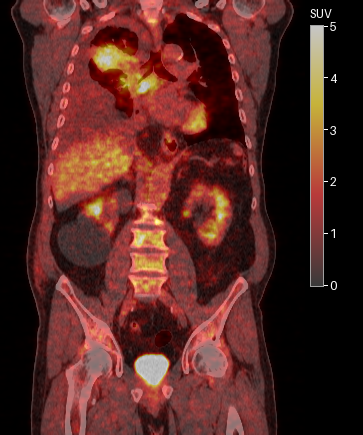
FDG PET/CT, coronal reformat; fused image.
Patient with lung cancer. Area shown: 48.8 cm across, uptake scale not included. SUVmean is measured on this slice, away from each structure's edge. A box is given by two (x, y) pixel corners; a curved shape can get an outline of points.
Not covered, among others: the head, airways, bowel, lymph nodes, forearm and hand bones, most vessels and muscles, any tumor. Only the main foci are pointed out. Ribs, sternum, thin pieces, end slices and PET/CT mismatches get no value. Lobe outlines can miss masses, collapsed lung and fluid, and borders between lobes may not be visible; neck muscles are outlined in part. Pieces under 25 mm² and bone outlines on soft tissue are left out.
The plane lies in the middle of the trunk.
[{"structure": "left adrenal", "location": "(178, 169)-(181, 177)"}, {"structure": "right adrenal", "location": "(122, 171)-(130, 183)"}, {"structure": "bladder", "location": "(134, 354)-(168, 381)", "uptake": "peak above the display maximum of SUV 5"}, {"structure": "left kidney", "location": "(185, 184)-(231, 245)", "uptake": "mean SUV 2.5"}, {"structure": "right kidney", "location": "(76, 202)-(117, 248) and (127, 195)-(130, 203)", "uptake": "mean SUV 1.2"}, {"structure": "liver", "location": "(51, 141)-(133, 211)", "uptake": "mean SUV 2.4"}, {"structure": "upper lobe of the left lung", "location": "(164, 15)-(236, 111)", "uptake": "mean SUV 0.5"}, {"structure": "spleen", "location": "(231, 142)-(241, 155)"}, {"structure": "heart muscle", "location": "(183, 105)-(205, 132)", "uptake": "mean SUV 3.0"}, {"structure": "left atrium", "location": "(147, 90)-(187, 123)", "uptake": "mean SUV 1.5"}, {"structure": "aorta", "location": "(148, 165)-(170, 201) and (164, 45)-(181, 59)", "uptake": "mean SUV 1.9"}, {"structure": "left iliac vein", "location": "outline (160, 289) (165, 289) (169, 292) (181, 309) (186, 319) (184, 327) (178, 320) (178, 315) (173, 307) (160, 301)", "uptake": "mean SUV 1.4"}, {"structure": "right iliac vein", "location": "(118, 291)-(131, 321)", "uptake": "mean SUV 1.7"}, {"structure": "portal or splenic vein", "location": "(209, 159)-(214, 162)"}, {"structure": "pulmonary artery", "location": "(173, 64)-(189, 78)", "uptake": "mean SUV 1.4"}, {"structure": "left gluteus medius", "location": "(239, 292)-(254, 348)", "uptake": "mean SUV 0.9"}, {"structure": "right gluteus medius", "location": "(46, 292)-(67, 363)", "uptake": "mean SUV 0.9"}, {"structure": "left gluteus minimus", "location": "(225, 304)-(240, 353)", "uptake": "mean SUV 1.0"}, {"structure": "right gluteus minimus", "location": "(66, 304)-(81, 357)", "uptake": "mean SUV 1.1"}, {"structure": "left iliopsoas muscle", "location": "outline (168, 231) (175, 232) (175, 235) (187, 251) (194, 276) (195, 299) (199, 306) (203, 306) (212, 296) (231, 283) (231, 290) (222, 305) (218, 306) (210, 316) (197, 325) (193, 325) (188, 315) (178, 305) (170, 288) (168, 263) (170, 247) (166, 241) and (218, 382)-(227, 393) and (230, 366)-(231, 370)", "uptake": "mean SUV 0.9"}, {"structure": "right iliopsoas muscle", "location": "outline (123, 227) (128, 229) (128, 258) (130, 259) (126, 270) (126, 286) (111, 318) (106, 323) (95, 316) (86, 306) (82, 305) (82, 302) (77, 297) (77, 291) (81, 291) (95, 300) (103, 299) (106, 262) (113, 242)", "uptake": "mean SUV 1.0"}, {"structure": "left iliac bone and acetabulum", "location": "outline (240, 276) (245, 279) (247, 288) (231, 304) (223, 322) (222, 331) (219, 334) (219, 346) (217, 348) (203, 348) (194, 355) (192, 353) (187, 358) (187, 368) (189, 370) (184, 372) (181, 360) (185, 343) (192, 335) (192, 332) (208, 319) (218, 307) (223, 305) (235, 281)", "uptake": "mean SUV 1.5"}, {"structure": "left ischiopubic ramus", "location": "(161, 384)-(172, 398)", "uptake": "mean SUV 1.7"}, {"structure": "right iliac bone and acetabulum", "location": "outline (62, 274) (67, 277) (81, 305) (108, 326) (121, 356) (122, 372) (120, 376) (117, 376) (115, 372) (117, 364) (112, 359) (110, 361) (100, 351) (87, 350) (82, 321) (68, 298) (56, 288) (56, 283)", "uptake": "mean SUV 1.5"}, {"structure": "right ischiopubic ramus", "location": "(131, 388)-(142, 402)"}, {"structure": "left clavicle", "location": "(195, 0)-(207, 8)"}, {"structure": "right clavicle", "location": "(93, 0)-(106, 8)", "uptake": "mean SUV 0.9"}, {"structure": "left femur", "location": "(192, 345)-(227, 378) and (226, 405)-(243, 434)", "uptake": "mean SUV 0.7"}, {"structure": "right femur", "location": "(65, 349)-(111, 434)", "uptake": "mean SUV 0.9"}, {"structure": "left humerus", "location": "(232, 0)-(264, 18)", "uptake": "mean SUV 0.6"}, {"structure": "right humerus", "location": "(43, 0)-(75, 21)", "uptake": "mean SUV 0.6"}, {"structure": "left scapula", "location": "(217, 0)-(224, 8)"}, {"structure": "right scapula", "location": "(57, 19)-(69, 27) and (80, 0)-(87, 8)"}, {"structure": "vertebrae (parts of six levels)", "location": "(140, 0)-(161, 8) and (143, 11)-(158, 21) and (138, 202)-(155, 207) and (135, 214)-(161, 224) and (131, 229)-(167, 248) and (129, 253)-(167, 273) and (129, 276)-(166, 295)", "uptake": "mean SUV 2.6 away from the focus"}, {"structure": "right ribs", "location": "(99, 13)-(114, 21) and (82, 26)-(91, 33) and (71, 45)-(76, 55) and (68, 64)-(72, 74) and (63, 82)-(69, 93) and (60, 99)-(67, 108) and (57, 116)-(62, 126) and (51, 139)-(57, 149) and (48, 163)-(51, 173) and (48, 195)-(51, 207)"}, {"structure": "left ribs", "location": "(187, 13)-(200, 21) and (208, 24)-(219, 31) and (223, 39)-(229, 48) and (228, 54)-(234, 63) and (232, 71)-(238, 81) and (235, 90)-(241, 100) and (239, 111)-(245, 123) and (245, 137)-(250, 147) and (249, 165)-(252, 175) and (251, 197)-(255, 207)"}]
On PET there is increased uptake at (208, 234)-(213, 237), (217, 197)-(222, 205) and (218, 212)-(222, 218), in or next to the left kidney (brightest of these: peak above the display maximum of SUV 5). Increased uptake in or close to the right kidney lies at (89, 204)-(99, 215); peak above the display maximum of SUV 5.
There is a focus of increased uptake in the chest, near the midline (peak above the display maximum of SUV 5), at (136, 73)-(155, 93). An area of increased uptake lies in the chest, right of the midline, covering (95, 45)-(135, 68); peak above the display maximum of SUV 5. Focal uptake in the spine, at (137, 234)-(144, 245): SUV up to 4.8 here. Focal uptake in the chest, right of the midline, at (120, 77)-(130, 87): SUV up to 4.2 here.